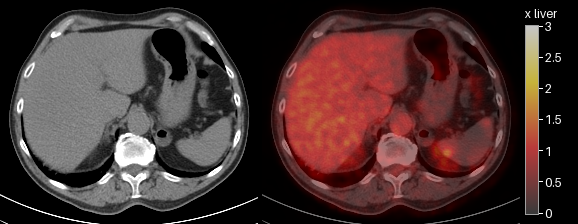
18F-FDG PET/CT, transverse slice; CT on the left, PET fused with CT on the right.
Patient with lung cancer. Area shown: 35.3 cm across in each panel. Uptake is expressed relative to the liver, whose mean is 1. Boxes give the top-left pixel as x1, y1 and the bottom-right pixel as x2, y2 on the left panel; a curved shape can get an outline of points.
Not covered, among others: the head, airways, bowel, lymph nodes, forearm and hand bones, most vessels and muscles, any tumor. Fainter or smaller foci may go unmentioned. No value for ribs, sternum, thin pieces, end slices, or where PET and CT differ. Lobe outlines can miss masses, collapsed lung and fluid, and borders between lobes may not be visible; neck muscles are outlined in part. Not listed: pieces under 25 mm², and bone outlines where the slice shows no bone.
Level of the lung bases and upper abdomen.
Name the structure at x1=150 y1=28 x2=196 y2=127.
Stomach, mean uptake 0.4 times the liver's.
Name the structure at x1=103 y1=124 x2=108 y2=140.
Right adrenal gland.
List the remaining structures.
Left ribs: x1=226 y1=67 x2=233 y2=78 and x1=234 y1=94 x2=240 y2=106 and x1=233 y1=131 x2=239 y2=146 and x1=207 y1=166 x2=221 y2=176 and x1=161 y1=172 x2=179 y2=180
Aorta: x1=127 y1=113 x2=149 y2=134; mean uptake 0.9 times the liver's
Spleen: x1=176 y1=118 x2=230 y2=165
Right deep back muscles: x1=80 y1=181 x2=130 y2=203; mean uptake 0.3 times the liver's
Right lower lobe: outline 112,155 113,158 102,177 83,186 67,185 49,177 32,156 58,173 73,174 95,170
Right ribs: x1=24 y1=63 x2=33 y2=77 and x1=17 y1=99 x2=22 y2=112 and x1=20 y1=140 x2=28 y2=155 and x1=98 y1=173 x2=112 y2=183 and x1=50 y1=180 x2=66 y2=188
Liver: x1=25 y1=29 x2=154 y2=168; mean uptake on this slice 1.0 times the whole liver's mean
Left upper lobe: outline 202,43 206,43 216,51 222,65 203,50
Vertebra: x1=115 y1=147 x2=151 y2=166 and x1=123 y1=174 x2=145 y2=197
Inferior vena cava: x1=106 y1=108 x2=117 y2=121
Left lower lobe: outline 157,159 160,159 167,167 183,171 184,173 204,173 190,176 175,175 168,172
Left deep back muscles: x1=140 y1=178 x2=192 y2=199; mean uptake 0.3 times the liver's